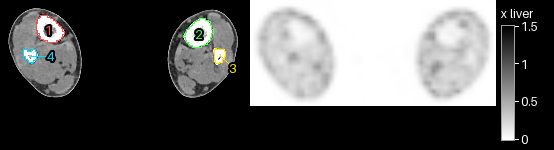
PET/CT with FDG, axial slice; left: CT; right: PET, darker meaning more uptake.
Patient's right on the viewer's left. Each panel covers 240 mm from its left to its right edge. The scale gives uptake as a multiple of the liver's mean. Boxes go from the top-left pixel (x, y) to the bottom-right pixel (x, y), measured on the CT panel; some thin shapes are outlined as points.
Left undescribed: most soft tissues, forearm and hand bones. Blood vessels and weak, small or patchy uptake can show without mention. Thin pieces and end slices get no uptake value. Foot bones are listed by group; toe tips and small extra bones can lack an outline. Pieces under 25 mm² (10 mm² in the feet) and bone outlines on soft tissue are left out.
The slice passes through the lower legs.
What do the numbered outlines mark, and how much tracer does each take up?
1: right tibia, mean uptake 0.1 times the liver's
2: left tibia, mean uptake 0.1 times the liver's
3: left fibula
4: right fibula